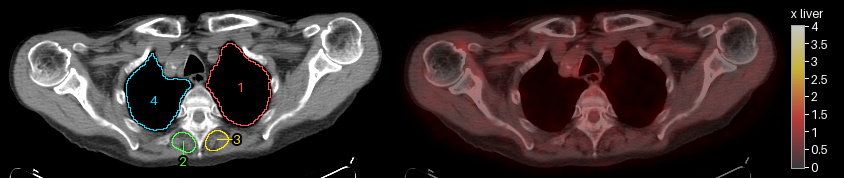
FDG PET/CT, axial slice; left: CT; right: fused PET/CT.
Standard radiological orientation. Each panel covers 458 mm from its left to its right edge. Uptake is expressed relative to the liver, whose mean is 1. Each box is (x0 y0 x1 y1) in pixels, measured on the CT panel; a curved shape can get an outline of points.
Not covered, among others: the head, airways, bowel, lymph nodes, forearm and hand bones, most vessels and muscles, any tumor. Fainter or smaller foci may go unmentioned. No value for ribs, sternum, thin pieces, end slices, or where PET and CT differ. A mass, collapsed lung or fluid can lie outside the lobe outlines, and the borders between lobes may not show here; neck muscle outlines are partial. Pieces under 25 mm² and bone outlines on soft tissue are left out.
Chest.
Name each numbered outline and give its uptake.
1: left upper lobe, mean uptake 0.2 times the liver's
2: right deep back muscles, mean uptake 0.5 times the liver's
3: left deep back muscles, mean uptake 0.5 times the liver's
4: right upper lobe, mean uptake 0.3 times the liver's
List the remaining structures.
Left clavicle: (209 15 256 29); mean uptake 0.3 times the liver's
Right clavicle: (136 19 178 36); mean uptake 0.3 times the liver's
Left humerus: (321 18 362 64); mean uptake 0.1 times the liver's
Right humerus: (28 41 70 86); mean uptake 0.2 times the liver's
Left scapula: outline 320,48 340,68 324,73 314,85 303,107 293,116 280,120 271,128 267,137 264,137 269,126 282,113 297,107 308,83 308,60 and (305 25 319 36); mean uptake 0.4 times the liver's
Right scapula: outline 71,67 88,81 87,98 93,109 119,127 132,143 137,144 135,148 114,128 97,124 72,94 58,93 55,90 54,87 65,78 and (74 44 78 48); mean uptake 0.4 times the liver's
Vertebrae (parts of two levels): (185 87 212 104) and (181 107 220 146); mean uptake 0.7 times the liver's
Right ribs: outline 146,45 149,53 144,61 129,73 127,67 141,54 and (117 91 125 104) and (181 105 185 114) and (126 119 140 131)
Left ribs: (243 47 262 63) and (270 78 277 92) and (212 104 216 112) and (262 110 272 122)